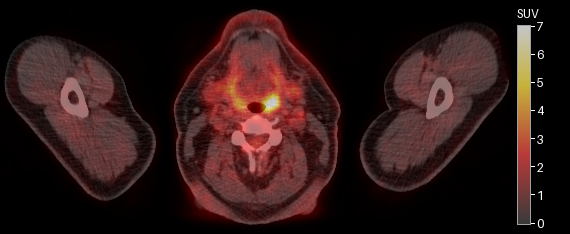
[18F]FDG PET/CT, axial view; PET fused with CT.
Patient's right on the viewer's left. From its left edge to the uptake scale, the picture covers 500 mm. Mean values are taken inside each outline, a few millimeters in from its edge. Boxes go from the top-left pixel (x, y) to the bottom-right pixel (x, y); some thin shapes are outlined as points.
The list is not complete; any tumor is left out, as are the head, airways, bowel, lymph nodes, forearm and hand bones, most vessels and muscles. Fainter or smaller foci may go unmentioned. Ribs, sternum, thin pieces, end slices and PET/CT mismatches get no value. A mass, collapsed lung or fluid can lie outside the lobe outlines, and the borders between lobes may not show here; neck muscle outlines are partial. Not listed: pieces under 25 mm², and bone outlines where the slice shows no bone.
Level of the upper cervical spine.
Left humerus, (426, 77) to (452, 118), mean SUV 0.7. Right humerus (61, 78) to (87, 117): mean SUV 0.9. Cervical vertebrae (parts of two levels): (241, 120) to (280, 143) and (232, 132) to (243, 143) and (239, 141) to (254, 170).
There is a focus of increased uptake in the upper neck, left of the midline, in front of the spine (peak above the display maximum of SUV 7), at (256, 89) to (280, 115). There is a focus of increased uptake in the upper neck, right of the midline, in front of the spine (SUV up to 4.3 here), at (223, 76) to (247, 112). There is a focus of increased uptake in the upper neck, left of the midline, in front of the spine (SUV up to 3.3 here), at (274, 72) to (281, 88). A focus of increased uptake lies in the upper neck, left of the midline, in front of the spine, at (291, 87) to (295, 93); SUV up to 3.2 here.